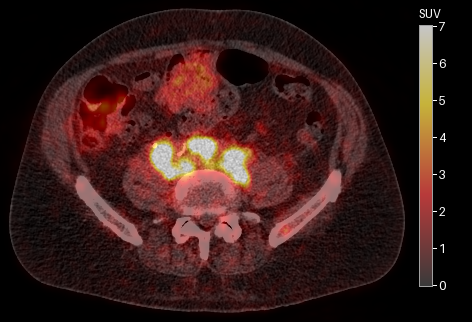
FDG PET/CT, transverse slice; PET fused with CT.
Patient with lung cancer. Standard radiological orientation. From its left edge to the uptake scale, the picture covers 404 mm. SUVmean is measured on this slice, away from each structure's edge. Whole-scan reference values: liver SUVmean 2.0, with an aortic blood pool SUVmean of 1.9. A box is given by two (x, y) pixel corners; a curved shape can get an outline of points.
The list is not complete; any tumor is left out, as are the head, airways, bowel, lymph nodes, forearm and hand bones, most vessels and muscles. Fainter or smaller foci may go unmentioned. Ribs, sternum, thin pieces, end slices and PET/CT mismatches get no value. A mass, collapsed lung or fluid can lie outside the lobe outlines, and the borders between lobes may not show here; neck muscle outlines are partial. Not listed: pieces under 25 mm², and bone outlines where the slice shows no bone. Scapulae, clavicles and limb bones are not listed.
Lower abdomen, at the iliac crests.
Left iliac artery, (189, 138)-(245, 164), no mean, as the focus overlaps it. The right iliac artery is at (153, 140)-(186, 160). The left iliac vein is at (186, 148)-(212, 167) and (221, 161)-(242, 179). Right iliac vein at (167, 160)-(183, 177). Left deep back muscles, (213, 238)-(265, 274), SUVmean about 0.9. Right deep back muscles (144, 231)-(198, 274): SUVmean about 0.9. Left gluteus medius: (301, 209)-(334, 239). Right gluteus medius at (82, 212)-(100, 230). Left psoas, (243, 160)-(288, 202), SUVmean about 1.2. Right psoas (124, 160)-(168, 208): SUVmean about 1.3. Left hip bone outline (334, 170) (341, 171) (341, 190) (335, 201) (328, 202) (301, 229) (273, 247) (270, 234) (277, 223) (309, 202): SUVmean about 1.4. Right hip bone, outline (79, 174) (86, 177) (95, 193) (114, 213) (135, 228) (141, 239) (140, 245) (122, 239) (79, 198) (75, 187), SUVmean about 0.9. The vertebrae (parts of two levels) are at (176, 170)-(230, 198) and (184, 208)-(224, 215) and outline (242, 213) (255, 214) (259, 221) (254, 222) (239, 218) (238, 225) (241, 233) (238, 238) (234, 238) (233, 228) (226, 221) (222, 221) (222, 217) (230, 214) (239, 216) and (171, 217)-(189, 241) and (154, 219)-(163, 222) and (179, 222)-(209, 259) and (216, 225)-(233, 241), SUVmean about 1.1.
An area of increased uptake lies at the edge of the left iliac artery, covering (186, 135)-(249, 186); peak over SUV 7, where the scale ends.
There is increased uptake at (150, 140)-(195, 180) (peak over SUV 7, where the scale ends).